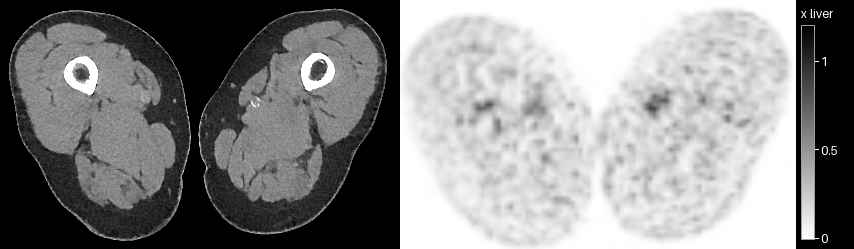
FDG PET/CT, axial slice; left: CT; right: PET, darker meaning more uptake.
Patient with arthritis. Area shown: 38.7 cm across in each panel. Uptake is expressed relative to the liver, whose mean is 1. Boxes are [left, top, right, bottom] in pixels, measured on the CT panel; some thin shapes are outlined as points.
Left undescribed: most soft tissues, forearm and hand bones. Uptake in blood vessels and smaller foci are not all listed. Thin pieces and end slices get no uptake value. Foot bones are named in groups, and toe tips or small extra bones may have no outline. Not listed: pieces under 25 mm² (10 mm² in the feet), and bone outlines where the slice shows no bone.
Thigh level.
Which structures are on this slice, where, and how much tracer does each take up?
On this slice:
Left femur: [301, 51, 336, 90]; mean uptake 0.2 times the liver's
Right femur: [63, 55, 97, 94]; mean uptake 0.2 times the liver's